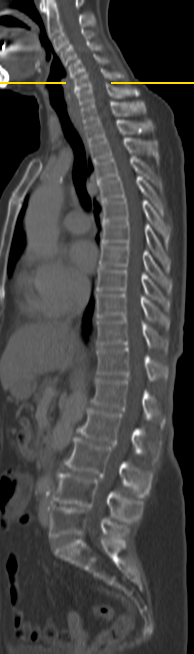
Sagittal CT along the spine; the yellow line, broken over the vertebra, marks the level of the next picture.
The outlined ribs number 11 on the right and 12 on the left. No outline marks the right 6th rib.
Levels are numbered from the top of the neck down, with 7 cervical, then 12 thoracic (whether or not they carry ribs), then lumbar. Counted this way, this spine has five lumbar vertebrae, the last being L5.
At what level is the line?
The line runs through the body of C6.
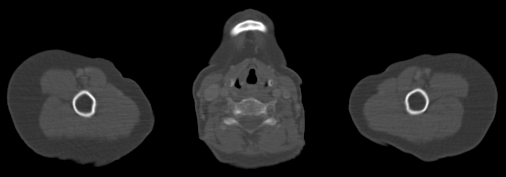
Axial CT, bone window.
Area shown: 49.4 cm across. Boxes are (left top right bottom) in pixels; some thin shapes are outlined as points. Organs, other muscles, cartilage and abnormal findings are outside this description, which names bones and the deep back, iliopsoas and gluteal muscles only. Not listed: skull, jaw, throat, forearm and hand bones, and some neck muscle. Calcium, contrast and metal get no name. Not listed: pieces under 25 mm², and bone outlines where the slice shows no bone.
C6: (222 97 274 117) and (224 122 236 124). Part of C7 at (224 117 237 123) and (263 117 276 123). Left humerus: (404 87 429 115). Right humerus at (72 89 96 118). Left paraspinal muscles (part) at (257 131 279 149). The right paraspinal muscles (part) are at (220 130 240 147).